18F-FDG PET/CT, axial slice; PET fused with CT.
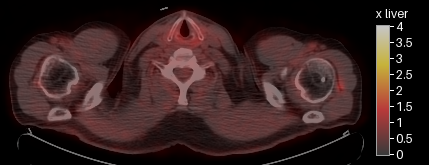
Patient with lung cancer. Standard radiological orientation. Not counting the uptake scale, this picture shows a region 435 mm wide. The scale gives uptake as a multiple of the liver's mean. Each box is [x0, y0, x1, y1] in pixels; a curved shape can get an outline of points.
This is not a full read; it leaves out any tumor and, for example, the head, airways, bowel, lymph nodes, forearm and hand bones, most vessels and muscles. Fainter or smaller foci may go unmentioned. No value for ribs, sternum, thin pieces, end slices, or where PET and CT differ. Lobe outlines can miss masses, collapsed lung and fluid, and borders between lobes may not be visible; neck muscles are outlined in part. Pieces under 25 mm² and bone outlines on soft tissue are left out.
The slice passes through the lower neck.
Left deep back muscles (part) [190, 87, 209, 109]: mean uptake 0.5 times the liver's. Right deep back muscles (part) [153, 81, 174, 105]: mean uptake 0.4 times the liver's. The left clavicle is at [264, 83, 285, 109]. Right clavicle: [81, 83, 101, 109]. The left humerus is at [295, 58, 333, 102], mean uptake 0.2 times the liver's. The right humerus is at [38, 55, 78, 98], mean uptake 0.2 times the liver's. The left scapula is at [303, 109, 324, 121]. Right scapula [48, 105, 70, 119]: mean uptake 0.3 times the liver's. Cervical vertebrae (parts of two levels) at [174, 49, 191, 56] and outline 171,57 179,62 186,62 194,57 198,65 212,63 201,78 188,85 185,91 186,104 178,101 179,86 164,76 152,62 165,66.